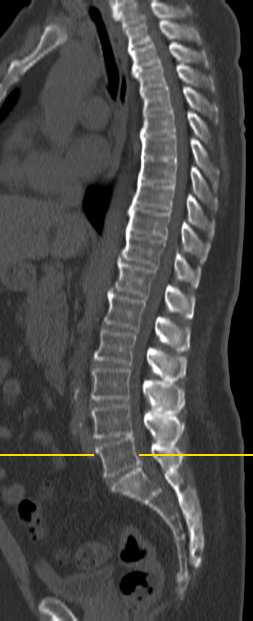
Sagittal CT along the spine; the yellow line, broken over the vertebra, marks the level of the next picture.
The line crosses the L5 vertebral body.
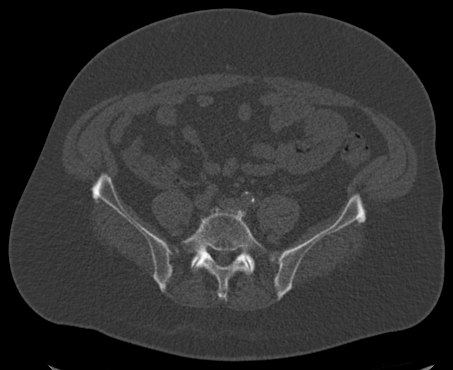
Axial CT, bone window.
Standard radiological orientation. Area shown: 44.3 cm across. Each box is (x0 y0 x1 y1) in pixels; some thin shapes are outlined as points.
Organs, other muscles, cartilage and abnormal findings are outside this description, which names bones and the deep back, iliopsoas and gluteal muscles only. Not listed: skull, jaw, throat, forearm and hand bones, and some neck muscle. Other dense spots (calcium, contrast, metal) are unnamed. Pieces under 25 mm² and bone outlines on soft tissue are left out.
L5: (183 211 264 298). Left iliac bone: outline 354,193 359,194 364,205 364,221 346,225 309,249 299,260 292,287 277,299 274,277 279,272 280,254 332,225. The right iliac bone is at outline 102,173 110,176 122,207 146,230 164,240 170,250 168,262 172,266 172,275 164,292 152,276 154,262 145,237 102,199 97,202 92,198 92,183. The sacrum is at (269 253 278 261). Left paraspinal muscles at (231 276 270 309). Right paraspinal muscles at (174 266 216 306). The left gluteus medius is at (297 223 364 281). The right gluteus medius is at (91 203 150 269). Left psoas muscle: (257 196 296 235). Left iliacus muscle: (294 237 301 242). Right psoas muscle: (152 191 190 229). Right iliacus muscle at (131 210 153 230).